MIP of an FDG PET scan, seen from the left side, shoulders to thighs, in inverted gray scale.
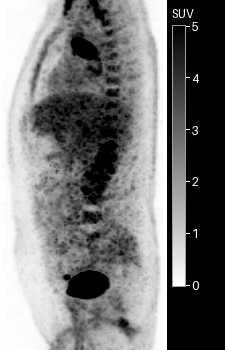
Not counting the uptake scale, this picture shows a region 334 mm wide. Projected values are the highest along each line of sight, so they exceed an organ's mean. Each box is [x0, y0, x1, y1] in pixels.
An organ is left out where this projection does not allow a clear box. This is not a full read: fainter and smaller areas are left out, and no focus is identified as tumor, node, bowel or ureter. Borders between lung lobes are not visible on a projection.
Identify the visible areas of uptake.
Liver [26, 90, 132, 173]: projected value about SUV 4.0. Urinary bladder, [66, 268, 110, 300], peak above SUV 5, the top of the scale. Kidney region, [76, 137, 121, 200], peak above SUV 5, the top of the scale.
Increased uptake at the level of the chest covers [70, 31, 101, 61] (peak above SUV 5, the top of the scale). A focus of increased uptake lies at the level of the lower neck, at [63, 0, 73, 15]; peak above SUV 5, the top of the scale. There is a focus of increased uptake at the level of the chest (peak above SUV 5, the top of the scale), at [88, 0, 108, 26]. Focal uptake at the level of the lower chest or upper abdomen, at [98, 128, 116, 139]: peak above SUV 5, the top of the scale. Focal uptake at the level of the abdomen, at [97, 142, 113, 153]: peak above SUV 5, the top of the scale. Focal uptake at the level of the chest, at [87, 65, 101, 77]: peak above SUV 5, the top of the scale.
Further increased uptake at [63, 274, 70, 279] (peak above SUV 5, the top of the scale) lies outside the named organs, though on this projection it may overlap them.